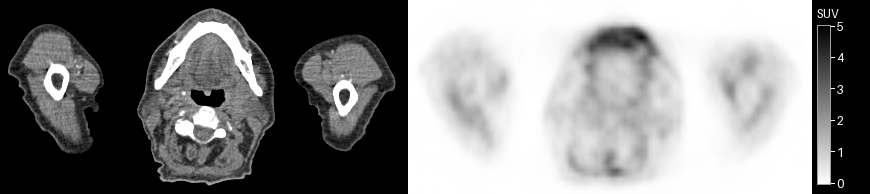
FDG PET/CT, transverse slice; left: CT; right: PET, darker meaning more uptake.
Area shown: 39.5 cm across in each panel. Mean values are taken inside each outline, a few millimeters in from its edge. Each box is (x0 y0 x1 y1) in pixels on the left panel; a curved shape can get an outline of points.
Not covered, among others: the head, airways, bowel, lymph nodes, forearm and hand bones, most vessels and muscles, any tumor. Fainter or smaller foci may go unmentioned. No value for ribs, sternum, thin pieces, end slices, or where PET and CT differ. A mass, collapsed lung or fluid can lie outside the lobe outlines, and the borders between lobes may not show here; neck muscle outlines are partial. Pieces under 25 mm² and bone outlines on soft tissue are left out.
Level of the upper cervical spine.
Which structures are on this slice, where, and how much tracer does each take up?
Left humerus (333 77 356 115): SUVmean 0.8. The right humerus is at (44 63 68 99), SUVmean 0.9. Cervical vertebrae (parts of two levels): (199 106 213 117) and (194 115 218 127) and (176 122 192 134) and (216 129 224 136).
Increased uptake at the level of the upper neck, over 4 cm in front of the spine, near the midline covers (179 27 247 62) (peak above SUV 5, the top of the scale). There is a focus of increased uptake at the level of the upper neck, near the midline, behind the spine (peak SUV 3.1 in this picture), at (201 168 211 174).